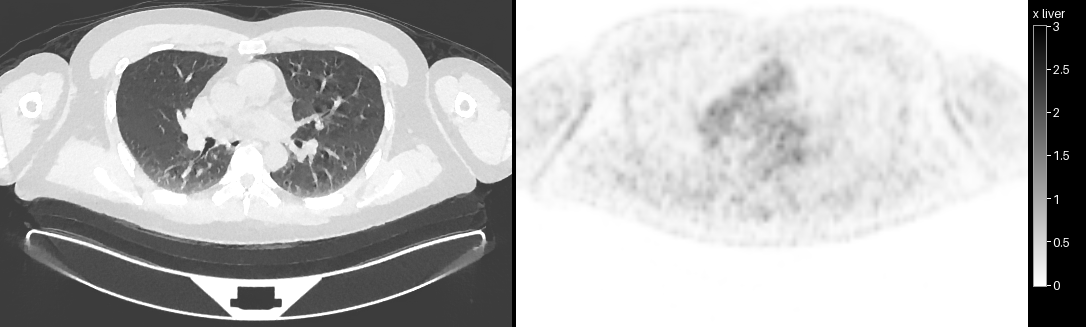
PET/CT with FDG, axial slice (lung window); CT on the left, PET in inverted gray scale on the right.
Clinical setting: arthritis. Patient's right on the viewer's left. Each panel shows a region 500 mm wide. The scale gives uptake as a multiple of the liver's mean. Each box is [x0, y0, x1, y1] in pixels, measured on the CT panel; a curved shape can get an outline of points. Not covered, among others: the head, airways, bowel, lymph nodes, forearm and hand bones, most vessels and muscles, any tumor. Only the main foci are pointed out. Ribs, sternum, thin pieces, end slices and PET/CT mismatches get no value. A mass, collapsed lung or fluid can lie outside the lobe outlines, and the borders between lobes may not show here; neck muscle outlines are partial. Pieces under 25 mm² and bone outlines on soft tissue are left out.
Thoracic level.
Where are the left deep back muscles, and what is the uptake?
At [251, 199, 293, 220]; mean uptake 0.4 times the liver's.
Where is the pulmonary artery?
At [191, 128, 202, 141].
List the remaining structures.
Right middle lobe: [144, 104, 191, 145]
Right ribs: [151, 44, 173, 52] and [115, 58, 128, 72] and [107, 91, 114, 120] and [118, 142, 134, 175] and [219, 172, 231, 184] and [154, 190, 185, 203]
Main pulmonary artery: [237, 65, 274, 95]; mean uptake 0.9 times the liver's
Left atrium: [249, 115, 267, 129]
Right upper lobe: [115, 49, 226, 162]; mean uptake 0.2 times the liver's
Right deep back muscles: [200, 198, 242, 218]; mean uptake 0.4 times the liver's
Left lower lobe: [270, 138, 374, 197] and [293, 137, 304, 143]; mean uptake 0.3 times the liver's
Left ribs: [335, 47, 357, 58] and [374, 67, 385, 81] and [385, 102, 391, 129] and [366, 150, 380, 177] and [263, 171, 280, 192] and [297, 193, 342, 209]
Left humerus: [456, 92, 476, 117]; mean uptake 0.2 times the liver's
Right scapula: outline 96,167 100,167 118,189 132,196 137,196 142,199 142,202 135,203 122,192 103,185 95,175
Sternum: [238, 40, 265, 53]
Left scapula: outline 396,172 401,172 401,179 392,191 373,198 366,205 358,205 364,199 372,198 380,193
Left upper lobe: [256, 49, 384, 145]; mean uptake 0.2 times the liver's
Aorta: [210, 84, 244, 112] and [264, 144, 287, 169]; mean uptake 1.0 times the liver's
Right humerus: [18, 92, 40, 117]; mean uptake 0.2 times the liver's
Right lower lobe: [138, 143, 232, 194]; mean uptake 0.4 times the liver's
Vertebrae (parts of two levels): [212, 146, 278, 206] and [242, 199, 248, 214]; mean uptake 0.6 times the liver's